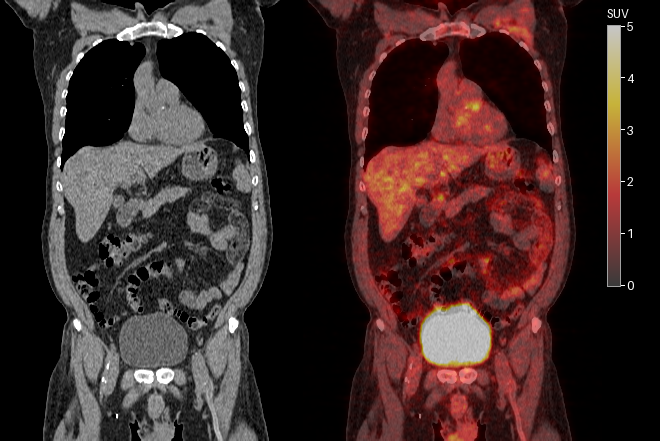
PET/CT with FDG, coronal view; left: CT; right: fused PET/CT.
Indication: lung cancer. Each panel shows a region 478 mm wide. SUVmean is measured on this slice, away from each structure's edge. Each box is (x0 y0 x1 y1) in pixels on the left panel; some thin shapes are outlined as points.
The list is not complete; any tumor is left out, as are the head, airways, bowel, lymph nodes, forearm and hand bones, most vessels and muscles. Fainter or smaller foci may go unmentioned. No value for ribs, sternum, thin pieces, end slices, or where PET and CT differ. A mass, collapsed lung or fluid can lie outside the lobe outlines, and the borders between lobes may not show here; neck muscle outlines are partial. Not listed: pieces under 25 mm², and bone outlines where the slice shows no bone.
The plane lies in the middle of the trunk.
Outlined structures:
- Urinary bladder: (120 312 186 367); peak above SUV 5, the top of the scale
- Gallbladder: (112 197 123 207); SUVmean 1.4, below the liver
- Liver: (62 143 189 241); SUVmean 2.0
- Left lower lobe: (214 129 248 155); SUVmean 0.1, well below the liver
- Right lower lobe: outline 112,133 122,134 120,138 106,145 90,145 86,143 77,147 64,160 61,168 63,143 69,143 81,137 111,135; SUVmean 0.2, well below the liver
- Right middle lobe: (63 101 132 142); SUVmean 0.3, well below the liver
- Left upper lobe: (157 34 243 132); SUVmean 0.3, well below the liver
- Right upper lobe: (65 39 144 115); SUVmean 0.3, well below the liver
- Pancreas: (143 186 187 217); SUVmean 1.2, below the liver
- Spleen: (232 161 250 192); SUVmean 1.2, below the liver
- Stomach: (181 143 217 181); SUVmean 1.5, below the liver
- Myocardium: outline 175,103 191,105 203,114 205,130 194,142 176,145 175,143 160,140 157,134 157,118 163,118 167,132 171,137 180,141 191,139 199,132 201,127 200,120 195,113 189,110 181,110 177,113 168,112 167,107; SUVmean 1.5, below the liver
- Right atrium: (128 99 151 142); SUVmean 1.1, below the liver
- Left ventricle: (159 109 200 140); SUVmean 1.4, below the liver
- Right ventricle: (149 116 158 138)
- Aorta: (133 62 160 112); SUVmean 1.3, below the liver
- Left external iliac or femoral artery: outline 196,351 199,351 205,362 206,371 211,381 210,387 206,387 204,384 203,372 197,355 195,354; SUVmean 1.5, below the liver
- Right external iliac or femoral artery: (100 347 112 389)
- Left external iliac or femoral vein: (192 357 203 386); SUVmean 1.2, below the liver
- Right external iliac or femoral vein: (107 355 118 387); SUVmean 1.5, below the liver
- Portal and splenic vein: (121 180 134 189)
- Main pulmonary artery: (155 79 178 104); SUVmean 1.3, below the liver
- Left iliopsoas: (206 327 227 374); SUVmean 1.0
- Right iliopsoas: (81 332 104 378); SUVmean 0.9
- Left pubic bone near the pubic tubercle: (156 368 172 382); SUVmean 1.6
- Left ilium: (229 317 236 331)
- Right pubic bone near the pubic tubercle: (134 370 152 382); SUVmean 1.7
- Right ilium: (74 319 80 329)
- Sternum: (131 23 166 38)
- Right ribs: (117 32 123 40) and (93 39 100 46) and (76 53 83 61) and (67 71 71 80) and (62 90 67 97) and (61 107 66 115) and (59 128 64 140) and (57 158 60 166) and (56 182 61 190)
- Left ribs: (175 28 180 37) and (196 30 205 35) and (216 41 224 50) and (231 60 238 68) and (239 83 243 91) and (241 101 246 112) and (244 122 250 134) and (250 152 253 162) and (253 176 256 185)
Increased uptake in or close to the urinary bladder lies at (118 304 186 363); peak above SUV 5, the top of the scale.